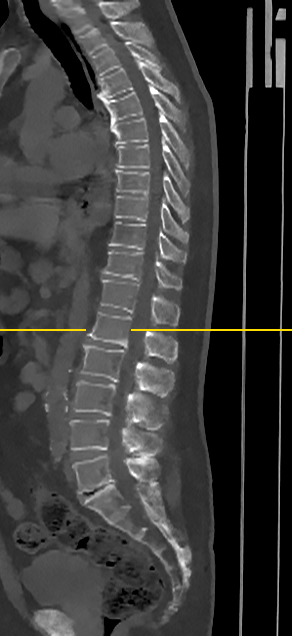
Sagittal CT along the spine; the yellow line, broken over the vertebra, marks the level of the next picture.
The slice is at L1.
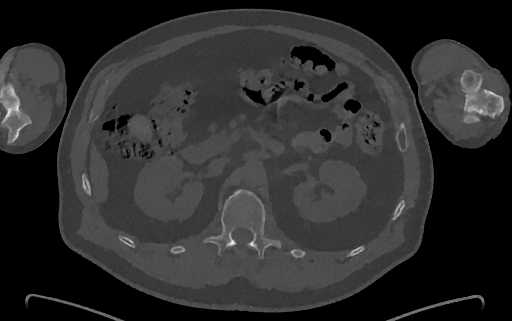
CT, axial slice, bone window.
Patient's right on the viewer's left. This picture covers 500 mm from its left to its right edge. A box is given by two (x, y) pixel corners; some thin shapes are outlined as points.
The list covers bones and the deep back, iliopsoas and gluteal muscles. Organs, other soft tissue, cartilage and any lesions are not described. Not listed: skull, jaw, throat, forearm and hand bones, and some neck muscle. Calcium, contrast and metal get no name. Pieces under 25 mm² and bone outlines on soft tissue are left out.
The L1 vertebra is at (202, 190)-(281, 257). Left rib 9 at (397, 126)-(407, 152). Left rib 10: (392, 201)-(404, 220). Left rib 11 at (346, 247)-(364, 257). The left rib 12 is at (291, 248)-(305, 257). The right rib 9 is at (89, 112)-(96, 121). The right rib 10 is at (83, 176)-(91, 195). Right rib 11 at (120, 236)-(134, 247). The right rib 12 is at (170, 245)-(185, 253). Left humerus at (465, 115)-(473, 122). Right humerus at (0, 84)-(29, 140). Left paraspinal muscles: (249, 250)-(337, 289). Right paraspinal muscles: (144, 248)-(234, 284).